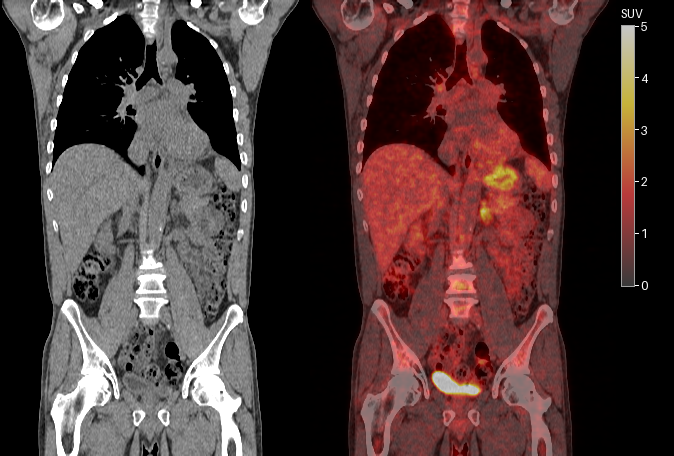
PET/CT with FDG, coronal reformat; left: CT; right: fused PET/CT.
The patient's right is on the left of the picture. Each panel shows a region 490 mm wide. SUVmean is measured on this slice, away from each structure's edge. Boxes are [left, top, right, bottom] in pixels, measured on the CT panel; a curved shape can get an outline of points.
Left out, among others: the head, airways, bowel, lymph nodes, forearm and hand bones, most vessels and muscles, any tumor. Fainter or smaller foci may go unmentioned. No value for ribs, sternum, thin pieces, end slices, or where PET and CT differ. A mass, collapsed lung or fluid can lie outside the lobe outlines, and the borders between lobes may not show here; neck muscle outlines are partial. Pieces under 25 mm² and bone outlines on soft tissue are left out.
The plane lies in the middle of the trunk.
Structures:
Left adrenal: [171, 199, 178, 219]
Bladder: [123, 373, 171, 395]; peak above the display maximum of SUV 5
Right kidney: [96, 225, 111, 249]; mean SUV 1.9, similar to the liver
Liver: [51, 144, 147, 271]; mean SUV 1.7
Lower lobe of the left lung: [216, 139, 239, 170]; mean SUV 0.4, well below the liver
Lower lobe of the right lung: [52, 94, 135, 164]; mean SUV 0.4, well below the liver
Middle lobe of the right lung: [109, 101, 119, 113]
Upper lobe of the left lung: [171, 23, 236, 149]; mean SUV 0.4, well below the liver
Upper lobe of the right lung: [63, 17, 143, 100]; mean SUV 0.4, well below the liver
Pancreas: [179, 195, 208, 213]; mean SUV 2.1, above the liver
Spleen: [215, 158, 240, 190]; mean SUV 1.8, similar to the liver
Stomach with its contents: [173, 167, 212, 196]; mean SUV 2.7, above the liver
Heart muscle: outline 185,120 195,122 197,126 200,126 205,131 209,139 203,155 196,159 176,157 169,151 169,144 185,152 191,152 199,147 201,143 200,135 193,128 185,127 183,125; mean SUV 1.6, similar to the liver
Left atrium: [138, 101, 182, 143]; mean SUV 1.0, below the liver
Right atrium: [138, 133, 145, 143]
Left ventricle: [171, 126, 200, 151]; mean SUV 1.6, similar to the liver
Aorta: [148, 171, 168, 245] and [159, 51, 176, 63]; mean SUV 1.2, below the liver
Left iliac vein: [158, 306, 170, 326] and [174, 334, 184, 359]; mean SUV 1.3, below the liver
Right iliac vein: [122, 306, 138, 342]; mean SUV 1.0, below the liver
IVC: [127, 137, 147, 168] and [122, 186, 139, 222] and [134, 171, 139, 177]; mean SUV 1.3, below the liver
Pulmonary artery: [123, 86, 156, 104] and [167, 79, 182, 95]; mean SUV 1.3, below the liver
Left gluteus medius: [233, 323, 248, 384]; mean SUV 0.6
Right gluteus medius: [48, 317, 69, 393]; mean SUV 0.6
Left gluteus minimus: [221, 334, 237, 387]; mean SUV 0.7
Right gluteus minimus: [60, 328, 81, 389]; mean SUV 0.7
Left iliopsoas muscle: [167, 251, 225, 357]; mean SUV 0.7
Right iliopsoas muscle: [80, 253, 131, 354]; mean SUV 0.7
Left iliac bone and acetabulum: outline 232,304 236,304 240,308 242,320 229,330 222,342 217,360 217,374 215,376 202,376 196,382 193,382 187,387 186,397 183,397 182,387 185,373 221,329; mean SUV 1.1
Left pubis: [157, 407, 168, 425]; mean SUV 1.0
Right iliac bone and acetabulum: outline 68,298 76,304 79,320 84,329 107,358 116,379 118,397 115,397 113,387 109,382 104,382 100,378 84,378 84,373 82,372 84,357 82,356 80,338 75,328 61,311 63,302; mean SUV 1.1
Right pubis: [133, 409, 144, 425]; mean SUV 1.2
Left clavicle: [191, 0, 200, 7]
Right clavicle: [88, 0, 101, 8]
Left femur: [191, 375, 241, 455]; mean SUV 0.6
Right femur: [51, 375, 109, 455]; mean SUV 0.6
Left humerus: [238, 0, 267, 23]; mean SUV 0.5
Right humerus: [30, 0, 63, 31]; mean SUV 0.5
Right scapula: [74, 4, 82, 12]
Vertebrae (parts of six levels): [143, 0, 158, 3] and [141, 4, 156, 18] and [143, 19, 154, 31] and [140, 259, 161, 267] and [136, 274, 164, 292] and [135, 298, 167, 316]; mean SUV 1.8
Right ribs: [103, 13, 115, 25] and [84, 30, 93, 40] and [71, 53, 76, 63] and [62, 75, 67, 85] and [57, 96, 61, 106] and [51, 120, 55, 130] and [48, 143, 52, 153] and [46, 163, 50, 174] and [48, 190, 51, 200] and [53, 220, 57, 230]
Left ribs: [187, 23, 198, 31] and [209, 39, 217, 48] and [223, 64, 228, 74] and [230, 86, 234, 97] and [232, 109, 237, 121] and [237, 135, 242, 145] and [240, 154, 246, 164] and [243, 176, 246, 189] and [242, 199, 246, 211]
A focus of increased uptake lies over the left adrenal, at [171, 210, 174, 211]; SUV up to 4.3 here.